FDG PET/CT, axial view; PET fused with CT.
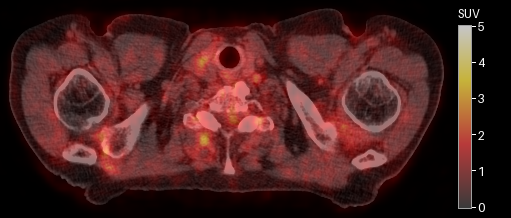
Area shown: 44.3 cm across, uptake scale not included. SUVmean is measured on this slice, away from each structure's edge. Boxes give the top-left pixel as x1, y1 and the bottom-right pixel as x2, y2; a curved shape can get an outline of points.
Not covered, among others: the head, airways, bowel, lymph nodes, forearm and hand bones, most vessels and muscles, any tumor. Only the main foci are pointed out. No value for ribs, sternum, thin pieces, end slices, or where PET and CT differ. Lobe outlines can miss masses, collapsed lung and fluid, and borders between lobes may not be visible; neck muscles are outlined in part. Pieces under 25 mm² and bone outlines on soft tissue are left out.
The slice passes through the lower neck.
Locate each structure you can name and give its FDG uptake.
[{"structure": "left thyroid lobe", "location": "x1=243 y1=53 x2=254 y2=76"}, {"structure": "right thyroid lobe", "location": "x1=202 y1=48 x2=212 y2=69"}, {"structure": "left deep back muscles (part)", "location": "x1=235 y1=134 x2=265 y2=165", "uptake": "SUVmean 1.1"}, {"structure": "right deep back muscles (part)", "location": "x1=185 y1=130 x2=216 y2=162", "uptake": "SUVmean 1.7"}, {"structure": "left clavicle", "location": "outline 288,83 306,96 325,120 335,123 340,129 332,150 321,148 310,136 291,100", "uptake": "SUVmean 0.9"}, {"structure": "right clavicle", "location": "x1=101 y1=106 x2=146 y2=157", "uptake": "SUVmean 1.1"}, {"structure": "left humerus", "location": "x1=342 y1=71 x2=400 y2=132", "uptake": "SUVmean 0.4"}, {"structure": "right humerus", "location": "x1=54 y1=68 x2=109 y2=130", "uptake": "SUVmean 0.4"}, {"structure": "left scapula", "location": "x1=353 y1=149 x2=385 y2=168", "uptake": "SUVmean 1.0"}, {"structure": "right scapula", "location": "x1=63 y1=143 x2=96 y2=163", "uptake": "SUVmean 0.7"}, {"structure": "vertebrae (parts of two levels)", "location": "x1=186 y1=86 x2=262 y2=111 and x1=197 y1=112 x2=216 y2=131 and x1=183 y1=114 x2=204 y2=128 and x1=205 y1=114 x2=219 y2=126 and x1=242 y1=117 x2=273 y2=131 and x1=239 y1=123 x2=253 y2=131 and x1=225 y1=155 x2=233 y2=173", "uptake": "SUVmean 1.6"}]